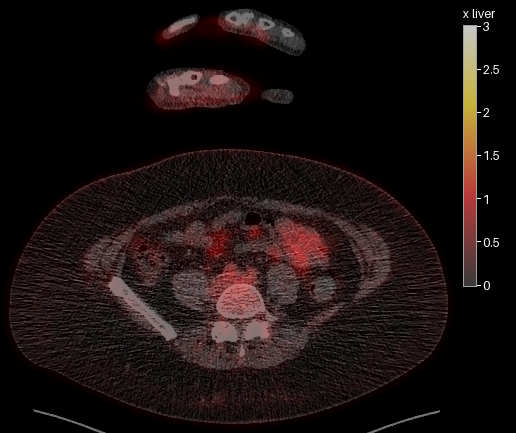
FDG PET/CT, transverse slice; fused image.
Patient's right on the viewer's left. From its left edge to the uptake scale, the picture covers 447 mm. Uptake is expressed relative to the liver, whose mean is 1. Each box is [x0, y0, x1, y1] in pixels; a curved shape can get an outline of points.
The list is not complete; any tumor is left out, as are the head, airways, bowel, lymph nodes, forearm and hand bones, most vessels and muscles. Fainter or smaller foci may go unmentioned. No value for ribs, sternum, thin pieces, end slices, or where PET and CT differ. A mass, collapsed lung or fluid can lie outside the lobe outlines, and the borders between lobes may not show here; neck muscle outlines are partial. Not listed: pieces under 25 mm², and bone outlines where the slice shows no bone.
Level of the iliac crests.
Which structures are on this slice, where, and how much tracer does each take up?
[{"structure": "left iliac artery", "location": "[247, 267, 258, 275]"}, {"structure": "right iliac artery", "location": "[224, 262, 237, 275]"}, {"structure": "left iliac vein", "location": "[230, 271, 257, 284]"}, {"structure": "right common iliac vein", "location": "[212, 273, 229, 290]"}, {"structure": "left paraspinal muscles", "location": "[249, 328, 306, 367]", "uptake": "about 0.2 x liver"}, {"structure": "right paraspinal muscles", "location": "[178, 330, 235, 367]", "uptake": "about 0.2 x liver"}, {"structure": "right gluteus medius", "location": "[124, 308, 149, 329]"}, {"structure": "left psoas muscle", "location": "[267, 263, 297, 304]", "uptake": "about 0.1 x liver"}, {"structure": "right psoas muscle", "location": "[173, 271, 212, 309]", "uptake": "about 0.1 x liver"}, {"structure": "right iliac bone", "location": "outline 115,276 171,326 175,333 173,338 166,338 109,288 108,283", "uptake": "about 0.2 x liver"}, {"structure": "sacrum", "location": "[215, 323, 227, 332]"}, {"structure": "vertebra", "location": "[217, 284, 276, 325] and [245, 324, 263, 338] and [217, 326, 236, 340] and [212, 330, 217, 336]", "uptake": "about 0.5 x liver"}]